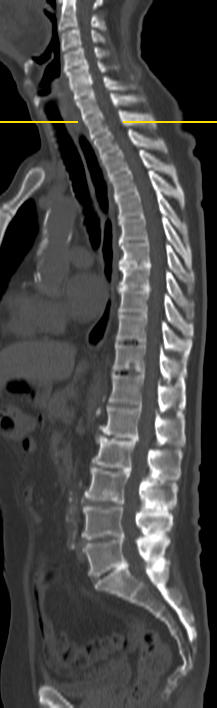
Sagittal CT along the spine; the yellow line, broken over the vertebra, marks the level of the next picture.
The line crosses the T1 vertebral body.
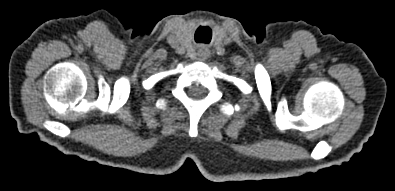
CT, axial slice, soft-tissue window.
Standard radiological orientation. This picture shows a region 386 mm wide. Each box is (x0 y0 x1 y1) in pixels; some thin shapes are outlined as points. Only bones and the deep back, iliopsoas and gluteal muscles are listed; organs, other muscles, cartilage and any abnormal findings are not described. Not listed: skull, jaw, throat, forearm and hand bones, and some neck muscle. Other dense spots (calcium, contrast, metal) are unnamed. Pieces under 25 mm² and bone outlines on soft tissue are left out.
Structures:
T1 vertebra: outline 197,61 210,69 221,97 204,109 196,123 196,134 191,136 191,115 172,89 177,87 177,80 186,66
Part of T2: (222 103 231 114) and (157 100 165 108)
Left 1st rib: (217 71 250 93)
Right 1st rib: (143 66 180 88)
Left clavicle: (256 66 270 111)
Right clavicle: (103 79 128 113)
Left humerus: (302 80 343 126)
Right humerus: (43 62 86 114)
Left scapula: (275 99 319 130) and (312 141 330 158)
Right scapula: (73 77 110 111) and (44 121 69 135)
Left deep back muscles: (200 109 224 136)
Right deep back muscles: (160 103 187 130)